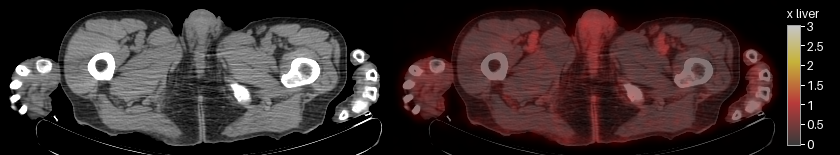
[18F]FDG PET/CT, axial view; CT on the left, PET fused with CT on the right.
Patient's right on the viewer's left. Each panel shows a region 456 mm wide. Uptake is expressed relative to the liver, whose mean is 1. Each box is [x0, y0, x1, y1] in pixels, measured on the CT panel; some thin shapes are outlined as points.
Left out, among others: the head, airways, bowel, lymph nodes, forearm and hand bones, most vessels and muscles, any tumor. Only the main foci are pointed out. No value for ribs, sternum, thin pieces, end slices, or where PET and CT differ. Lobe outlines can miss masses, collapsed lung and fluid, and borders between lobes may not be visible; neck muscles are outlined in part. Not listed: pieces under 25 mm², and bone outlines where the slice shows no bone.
The slice passes through the pelvis.
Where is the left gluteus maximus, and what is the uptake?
At [227, 95, 306, 136]; mean uptake 0.3 times the liver's.
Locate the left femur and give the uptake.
At [282, 57, 319, 87]; mean uptake 0.2 times the liver's.
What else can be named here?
Left ischium: [231, 83, 248, 101]
Right femur: [88, 52, 114, 79]; mean uptake 0.2 times the liver's
Right gluteus maximus: [96, 97, 174, 134]; mean uptake 0.3 times the liver's
Left iliopsoas: [284, 54, 291, 60]